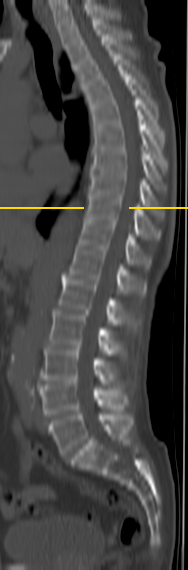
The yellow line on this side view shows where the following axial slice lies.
The line runs through the body of T10.
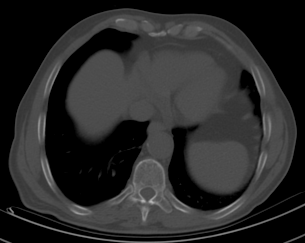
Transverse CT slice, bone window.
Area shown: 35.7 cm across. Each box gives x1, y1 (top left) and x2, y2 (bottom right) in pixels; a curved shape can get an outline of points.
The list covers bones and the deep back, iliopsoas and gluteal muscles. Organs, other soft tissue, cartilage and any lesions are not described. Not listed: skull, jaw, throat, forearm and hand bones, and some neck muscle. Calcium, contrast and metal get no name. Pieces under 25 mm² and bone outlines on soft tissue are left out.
| Structure | Location |
|---|---|
| part of T9 | x1=140 y1=206 x2=148 y2=220 |
| T10 vertebra | x1=125 y1=159 x2=171 y2=212 |
| left 6th rib | x1=252 y1=68 x2=265 y2=95 |
| left 7th rib | x1=263 y1=114 x2=270 y2=138 |
| left 8th rib | x1=256 y1=153 x2=266 y2=178 |
| left 9th rib | outline 239,199 241,199 241,204 234,210 216,219 209,217 |
| left 10th rib | x1=165 y1=190 x2=190 y2=212 |
| right 6th rib | x1=44 y1=65 x2=59 y2=96 |
| right 7th rib | x1=38 y1=117 x2=44 y2=142 |
| right 8th rib | x1=41 y1=159 x2=54 y2=191 |
| right 9th rib | x1=71 y1=205 x2=92 y2=214 |
| right 10th rib | x1=110 y1=185 x2=132 y2=204 |
| left deep back muscles | x1=149 y1=209 x2=191 y2=225 |
| right deep back muscles | x1=101 y1=207 x2=140 y2=223 |